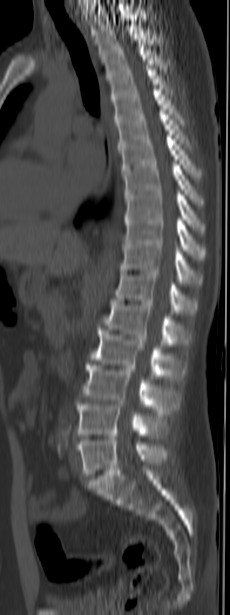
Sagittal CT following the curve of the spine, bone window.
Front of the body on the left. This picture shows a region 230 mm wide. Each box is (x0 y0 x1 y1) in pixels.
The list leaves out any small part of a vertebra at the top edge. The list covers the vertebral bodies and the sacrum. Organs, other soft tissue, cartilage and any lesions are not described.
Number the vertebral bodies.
The vertebral bodies shown are:
C7: (81 0 94 9) (only partly shown)
T1: (89 10 108 29)
T2: (96 30 118 54)
T3: (103 54 127 74)
T4: (109 75 135 94)
T5: (115 95 141 119)
T6: (117 119 147 144)
T7: (121 143 154 164)
T8: (125 169 160 189)
T9: (127 195 162 219)
T10: (127 220 162 244)
T11: (123 245 160 271)
T12: (117 275 154 300)
L1: (107 303 149 335)
L2: (92 330 141 366)
L3: (84 365 129 399)
L4: (79 405 119 434)
L5: (80 440 116 474)
Sacrum and coccyx: (89 465 193 604)